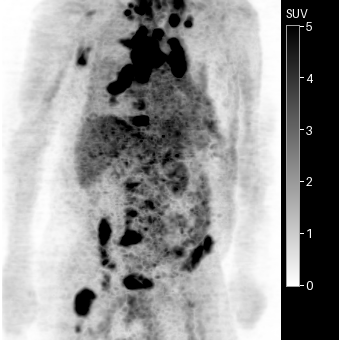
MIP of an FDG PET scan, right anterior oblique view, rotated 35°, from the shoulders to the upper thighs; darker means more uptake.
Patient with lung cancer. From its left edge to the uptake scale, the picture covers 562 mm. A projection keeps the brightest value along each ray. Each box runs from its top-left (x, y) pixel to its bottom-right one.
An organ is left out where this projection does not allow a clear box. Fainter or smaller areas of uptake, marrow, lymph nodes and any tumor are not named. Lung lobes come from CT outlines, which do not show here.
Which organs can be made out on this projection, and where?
Heart (133, 69) to (217, 135): peak over SUV 5, where the scale ends. The liver is at (75, 115) to (194, 192), projected value about SUV 3.3. The left kidney is at (156, 146) to (194, 196), peak over SUV 5, where the scale ends. Urinary bladder, (118, 266) to (156, 294), peak over SUV 5, where the scale ends.
An area of increased uptake lies in the chest, covering (105, 25) to (189, 103); peak over SUV 5, where the scale ends. There is a focus of increased uptake in the lower neck or upper chest, near the midline (peak over SUV 5, where the scale ends), at (166, 12) to (182, 28). A focus of increased uptake lies over the spine, at (128, 114) to (150, 127); peak over SUV 5, where the scale ends. Focal uptake over the sacrum, at (118, 225) to (144, 247): peak over SUV 5, where the scale ends. An area of increased uptake lies over the right hip bone, covering (97, 218) to (112, 246); peak over SUV 5, where the scale ends. An area of increased uptake lies in the chest, right of the midline, covering (133, 0) to (161, 18); peak over SUV 5, where the scale ends.